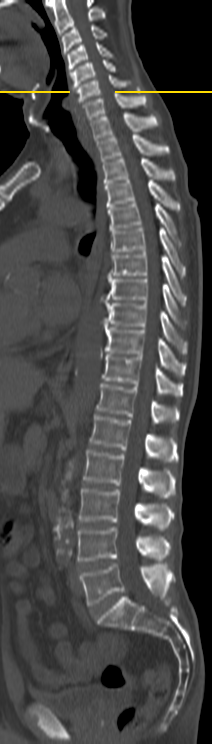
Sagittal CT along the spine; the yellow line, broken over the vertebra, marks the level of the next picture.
The line runs through the body of C6.
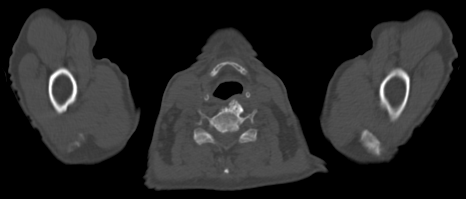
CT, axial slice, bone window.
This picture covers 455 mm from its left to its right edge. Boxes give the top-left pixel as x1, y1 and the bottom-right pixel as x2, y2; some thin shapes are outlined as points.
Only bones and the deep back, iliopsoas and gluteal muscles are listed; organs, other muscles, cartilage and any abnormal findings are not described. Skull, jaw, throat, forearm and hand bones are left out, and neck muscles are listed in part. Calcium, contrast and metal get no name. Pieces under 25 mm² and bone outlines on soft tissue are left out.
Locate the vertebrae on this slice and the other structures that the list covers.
Structures:
C6 vertebra: x1=200 y1=101 x2=254 y2=131 and x1=195 y1=138 x2=214 y2=143 and x1=238 y1=137 x2=256 y2=142
Part of C7: x1=194 y1=129 x2=211 y2=139 and x1=240 y1=129 x2=256 y2=137
Left humerus: x1=379 y1=68 x2=409 y2=122
Right humerus: x1=49 y1=67 x2=76 y2=114
Left scapula: x1=361 y1=131 x2=382 y2=155
Right scapula: x1=69 y1=135 x2=83 y2=148
Left deep back muscles (part): x1=235 y1=146 x2=260 y2=171
Right deep back muscles (part): x1=184 y1=147 x2=213 y2=170